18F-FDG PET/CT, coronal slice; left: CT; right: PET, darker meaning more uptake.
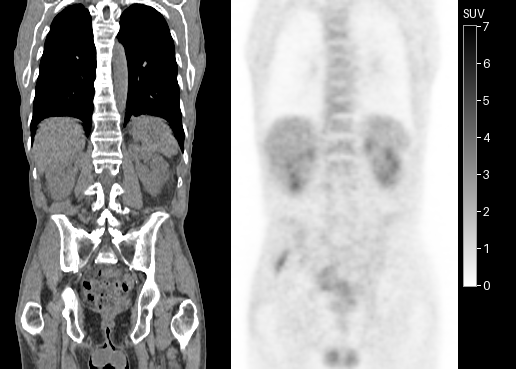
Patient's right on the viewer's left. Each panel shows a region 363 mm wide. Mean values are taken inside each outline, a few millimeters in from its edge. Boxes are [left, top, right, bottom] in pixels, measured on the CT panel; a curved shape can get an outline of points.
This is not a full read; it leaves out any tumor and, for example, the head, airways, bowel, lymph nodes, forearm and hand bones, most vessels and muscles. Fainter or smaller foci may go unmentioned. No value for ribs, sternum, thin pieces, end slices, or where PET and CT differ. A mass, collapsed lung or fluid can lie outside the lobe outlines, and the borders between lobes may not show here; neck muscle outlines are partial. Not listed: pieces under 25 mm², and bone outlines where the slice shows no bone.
The plane lies in the back part of the trunk.
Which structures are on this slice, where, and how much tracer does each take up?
The left kidney is at [131, 146, 167, 188], SUVmean 2.5, above the liver. The right kidney is at [46, 154, 79, 196], SUVmean 2.6, above the liver. The liver is at [32, 118, 84, 171], SUVmean 2.1. The left lower lobe is at [118, 4, 183, 149], SUVmean 0.5, well below the liver. Right lower lobe [31, 11, 95, 136]: SUVmean 0.4, well below the liver. Right upper lobe, [50, 4, 85, 31], SUVmean 0.5, well below the liver. The spleen is at [141, 118, 178, 153], SUVmean 1.8, similar to the liver. Stomach, [131, 118, 152, 138], SUVmean 1.8, similar to the liver. The aorta is at [113, 43, 127, 110], SUVmean 1.4, below the liver. Left deep back muscles at [112, 0, 119, 3]. The right deep back muscles are at [82, 212, 95, 222] and [90, 0, 102, 3]. Left gluteus maximus at [167, 348, 175, 364]. The right gluteus maximus is at [40, 345, 56, 366] and [26, 258, 37, 287], SUVmean 0.6. Left gluteus medius, [156, 221, 194, 297], SUVmean 0.7. Right gluteus medius, [38, 221, 58, 278] and [26, 279, 37, 299], SUVmean 1.0. Left gluteus minimus: [160, 283, 164, 286]. Left psoas, [122, 148, 140, 205], SUVmean 1.0. Right psoas [77, 148, 91, 188]: SUVmean 1.2. Left hip bone, [131, 212, 167, 344], SUVmean 1.0. The right ilium is at [52, 214, 75, 271], SUVmean 1.3. Right hip bone, [62, 288, 83, 342], SUVmean 0.9. Sacrum [74, 229, 100, 267] and [112, 230, 138, 269] and [95, 251, 117, 263]: SUVmean 1.2. Left femur, [171, 300, 197, 349], SUVmean 0.5. Right femur [21, 302, 42, 334]: SUVmean 0.5. Left scapula at outline 163,0 168,4 180,4 182,0 185,0 185,5 181,5 180,8 186,24 188,59 194,69 191,87 187,83 186,39 182,17 174,6 167,5. Right scapula at outline 40,0 45,0 45,1 47,2 48,4 53,4 54,2 56,2 57,0 59,0 60,2 61,2 62,0 66,0 66,1 65,1 64,3 62,4 62,5 58,5 56,6 57,6 58,4 57,3 55,3 54,5 51,5 50,6 48,6 44,13 44,16 42,20 40,22 39,25 37,26 36,28 36,33 34,36 34,44 30,52 30,74 29,75 29,78 28,79 28,81 26,85 24,85 23,83 23,73 24,72 24,69 26,68 26,66 29,61 29,58 30,57 30,51 31,50 31,47 32,46 32,41 34,38 34,30 35,29 35,26 36,26 38,22 39,22 41,20 41,17 45,10 45,7 43,6 44,4 43,2 42,1 40,1. Vertebrae (parts of 14 levels) [96, 0, 116, 6] and [121, 0, 126, 5] and [95, 6, 114, 27] and [93, 28, 117, 44] and [94, 43, 112, 55] and [96, 56, 111, 70] and [95, 69, 111, 83] and [93, 82, 112, 100] and [93, 99, 119, 117] and [91, 116, 120, 136] and [91, 137, 121, 156] and [93, 159, 120, 173] and [84, 182, 103, 209] and [109, 184, 123, 209] and [91, 202, 95, 211] and [115, 204, 120, 211] and [97, 208, 117, 224] and [122, 208, 129, 213] and [96, 229, 103, 235] and [108, 229, 117, 235]: SUVmean 1.9. Right ribs: [56, 0, 72, 10] and [88, 6, 95, 16] and [41, 26, 48, 38] and [37, 47, 42, 59] and [33, 67, 37, 81] and [30, 90, 34, 102] and [27, 112, 31, 124] and [27, 137, 30, 149] and [33, 167, 35, 177]. Left ribs: outline 130,0 149,0 150,2 154,2 164,9 166,16 153,6 145,5 144,3 132,3 and [115, 7, 120, 18] and [170, 30, 177, 44] and [176, 54, 180, 65] and [177, 75, 181, 89] and [179, 99, 183, 115] and [182, 124, 186, 136] and [183, 150, 186, 162] and [178, 176, 180, 186].